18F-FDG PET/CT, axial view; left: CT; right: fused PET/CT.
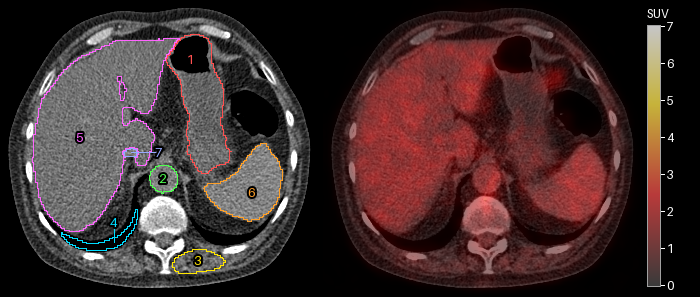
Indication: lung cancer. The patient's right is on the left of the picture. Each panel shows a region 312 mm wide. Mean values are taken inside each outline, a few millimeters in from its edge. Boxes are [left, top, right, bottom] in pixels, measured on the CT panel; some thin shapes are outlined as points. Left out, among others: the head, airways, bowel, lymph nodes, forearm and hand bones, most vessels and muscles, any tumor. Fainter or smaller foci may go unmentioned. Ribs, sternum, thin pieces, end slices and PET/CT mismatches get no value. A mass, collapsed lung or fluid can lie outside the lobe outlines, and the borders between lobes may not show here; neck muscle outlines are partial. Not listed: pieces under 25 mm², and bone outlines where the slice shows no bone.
Level of the lung bases and upper abdomen.
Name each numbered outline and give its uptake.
1: stomach, SUVmean 0.7
2: aorta, SUVmean 1.9
3: left deep back muscles, SUVmean 0.9
4: right lower lobe
5: liver, SUVmean 1.8
6: spleen, SUVmean 1.8
7: inferior vena cava
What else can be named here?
Right adrenal gland: [120, 163, 128, 194]
Left lower lobe: [200, 229, 256, 244]
Portal and splenic vein: [123, 108, 129, 124]
Right deep back muscles: [104, 252, 157, 273]; SUVmean 0.8
Vertebrae (parts of two levels): [140, 197, 185, 224] and [175, 238, 183, 245] and [144, 240, 154, 247] and outline 152,246 164,251 172,246 182,246 179,251 169,257 169,273 161,273 163,270 161,258 156,253 147,251 146,248
Right ribs: [40, 69, 54, 93] and [27, 121, 32, 137] and [26, 161, 31, 180] and [38, 212, 54, 233] and [81, 252, 100, 259]
Left ribs: [260, 61, 274, 82] and [286, 111, 293, 125] and [292, 149, 296, 168] and [272, 197, 286, 221] and [224, 245, 246, 253]